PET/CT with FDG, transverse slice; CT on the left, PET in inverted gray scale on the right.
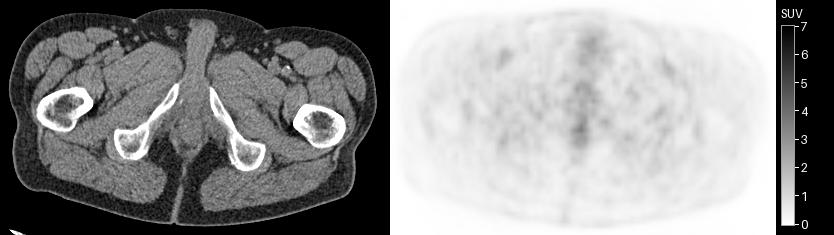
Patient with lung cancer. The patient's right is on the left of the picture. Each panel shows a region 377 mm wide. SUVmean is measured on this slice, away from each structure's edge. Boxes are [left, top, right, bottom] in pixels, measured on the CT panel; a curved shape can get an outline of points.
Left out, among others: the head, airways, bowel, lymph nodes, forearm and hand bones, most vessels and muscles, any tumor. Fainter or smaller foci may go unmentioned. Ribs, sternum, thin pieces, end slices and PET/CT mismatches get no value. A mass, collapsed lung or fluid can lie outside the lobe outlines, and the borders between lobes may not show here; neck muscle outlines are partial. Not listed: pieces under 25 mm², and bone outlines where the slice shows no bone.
Pelvic level.
Left gluteus maximus [204, 158, 332, 209]: SUVmean about 0.6. The right gluteus maximus is at [39, 134, 163, 200], SUVmean about 0.6. Left iliopsoas [287, 85, 305, 106]: SUVmean about 0.9. Right iliopsoas [78, 64, 100, 87]: SUVmean about 0.9. Left inferior pubic (ischiopubic) ramus and ischium outline 209,87 219,97 235,130 246,141 265,147 262,161 254,169 238,169 230,160 232,147 210,106: SUVmean about 1.1. The right inferior pubic (ischiopubic) ramus and ischium are at outline 175,84 179,84 175,100 149,130 146,152 137,160 121,157 115,146 115,130 134,130 145,124, SUVmean about 1.1. The left femur is at [293, 104, 346, 148], SUVmean about 0.6. Right femur [35, 87, 92, 132]: SUVmean about 0.7.